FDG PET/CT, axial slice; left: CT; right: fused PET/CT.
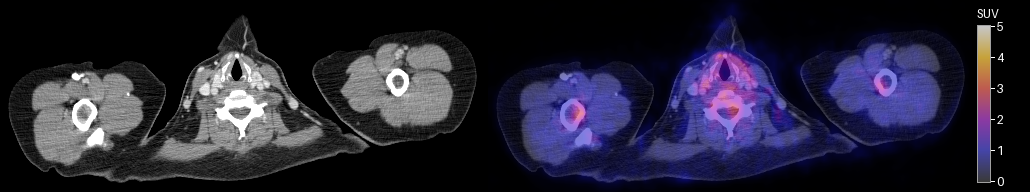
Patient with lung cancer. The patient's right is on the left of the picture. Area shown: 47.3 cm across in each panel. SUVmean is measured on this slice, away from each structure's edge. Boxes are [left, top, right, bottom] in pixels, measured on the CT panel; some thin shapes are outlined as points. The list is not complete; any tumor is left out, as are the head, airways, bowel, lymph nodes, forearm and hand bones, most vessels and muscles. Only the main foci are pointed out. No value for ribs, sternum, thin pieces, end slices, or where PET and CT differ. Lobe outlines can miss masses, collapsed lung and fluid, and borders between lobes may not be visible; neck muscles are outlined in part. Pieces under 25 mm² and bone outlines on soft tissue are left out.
The slice passes through the middle of the neck.
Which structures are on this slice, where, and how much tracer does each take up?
Left thyroid lobe: [251, 72, 261, 86]. Right thyroid lobe: [213, 74, 221, 87]. The left deep back muscles (part) are at [249, 121, 269, 143], SUVmean about 1.1. Right deep back muscles (part), [212, 124, 232, 145], SUVmean about 1.0. The left humerus is at [387, 68, 407, 96], SUVmean about 1.4. Right humerus [72, 99, 96, 131]: SUVmean about 1.7. Right scapula at [87, 130, 102, 145]. Cervical vertebrae (parts of two levels) at [230, 90, 245, 96] and outline 247,97 252,98 253,104 265,105 260,116 253,116 248,121 243,129 245,136 240,139 240,127 229,119 221,119 216,109 226,106 226,98 233,103 240,103.